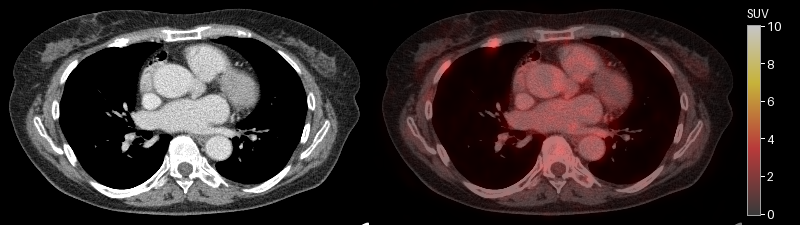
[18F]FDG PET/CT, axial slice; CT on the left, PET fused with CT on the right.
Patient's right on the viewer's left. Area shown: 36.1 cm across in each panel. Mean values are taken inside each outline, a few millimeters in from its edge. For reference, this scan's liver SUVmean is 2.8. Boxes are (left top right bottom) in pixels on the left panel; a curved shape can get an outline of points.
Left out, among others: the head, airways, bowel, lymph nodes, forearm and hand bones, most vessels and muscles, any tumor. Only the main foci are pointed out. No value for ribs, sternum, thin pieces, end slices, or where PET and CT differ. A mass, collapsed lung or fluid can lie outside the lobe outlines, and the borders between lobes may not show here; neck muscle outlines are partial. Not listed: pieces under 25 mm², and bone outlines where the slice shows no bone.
The slice passes through the chest.
The left lower lobe is at (216 109 305 184), SUVmean 0.5, well below the liver. Right lower lobe (63 123 170 188): SUVmean 0.5, well below the liver. The right middle lobe is at (60 66 136 130), SUVmean 0.5, well below the liver. Left upper lobe, (217 37 305 124), SUVmean 0.4, well below the liver. Right upper lobe, (79 43 159 71), SUVmean 0.4, well below the liver. Myocardium, (219 71 256 107), SUVmean 1.4, below the liver. Left atrium (160 95 227 130): SUVmean 2.1, below the liver. Right atrium at (140 68 153 91). Right ventricle, (185 45 230 76), SUVmean 2.1, below the liver. Aorta, (154 63 195 96) and (205 135 232 161), SUVmean 1.9, below the liver. Left deep back muscles, (189 183 230 201), SUVmean 0.8. Right deep back muscles, (146 183 181 201), SUVmean 0.7. Left scapula: (301 122 328 158). The right scapula is at (34 118 62 153). Sternum at (166 28 201 40). The vertebrae (parts of two levels) are at outline 182,135 195,143 201,155 199,164 202,170 212,175 219,183 218,187 206,184 198,176 189,178 193,165 182,161 176,166 181,176 177,178 169,174 167,181 156,188 157,182 171,168 169,145 and (179 182 192 191). Right ribs: (109 38 125 47) and (60 60 76 81) and (52 100 58 117) and (63 145 75 164) and outline 166,157 168,169 147,190 114,198 91,184 98,183 111,189 135,188 152,177. Left ribs at (279 51 299 71) and (308 92 315 108) and (302 123 309 141) and (202 159 232 186) and (245 165 290 191).